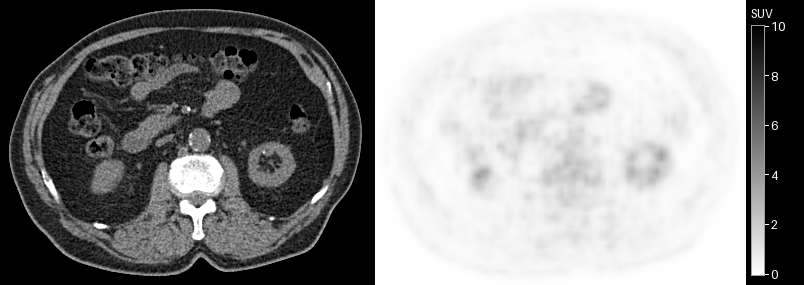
FDG PET/CT, axial slice; CT on the left, PET in inverted gray scale on the right.
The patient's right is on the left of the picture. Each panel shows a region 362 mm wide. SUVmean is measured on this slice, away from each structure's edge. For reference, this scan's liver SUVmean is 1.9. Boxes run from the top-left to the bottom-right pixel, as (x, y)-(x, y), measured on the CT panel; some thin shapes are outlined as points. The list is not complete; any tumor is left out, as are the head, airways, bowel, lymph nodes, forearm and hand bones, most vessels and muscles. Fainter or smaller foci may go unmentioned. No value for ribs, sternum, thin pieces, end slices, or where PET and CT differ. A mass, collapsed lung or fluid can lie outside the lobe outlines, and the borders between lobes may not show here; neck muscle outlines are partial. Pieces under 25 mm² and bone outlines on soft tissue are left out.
Abdomen.
Structures:
- Left kidney: (248, 142)-(295, 186); SUVmean about 2.3, above the liver
- Right kidney: (91, 159)-(124, 192); SUVmean about 2.4, above the liver
- Pancreas: (140, 114)-(176, 133); SUVmean about 1.5, below the liver
- Aorta: (188, 128)-(210, 150); SUVmean about 1.6, below the liver
- Inferior vena cava: (156, 134)-(172, 146)
- Left deep back muscles: (205, 210)-(273, 254); SUVmean about 0.7
- Right deep back muscles: (117, 216)-(190, 258); SUVmean about 0.6
- Left psoas: (220, 158)-(238, 197); SUVmean about 0.7
- Right psoas: (151, 165)-(167, 203); SUVmean about 0.7
- Vertebrae (parts of two levels): (170, 156)-(222, 192) and (208, 199)-(215, 210) and (180, 201)-(185, 212) and (185, 204)-(210, 238); SUVmean about 2.0
- Right ribs: (43, 174)-(55, 195) and (94, 224)-(105, 227)
- Left rib: (313, 185)-(327, 201)